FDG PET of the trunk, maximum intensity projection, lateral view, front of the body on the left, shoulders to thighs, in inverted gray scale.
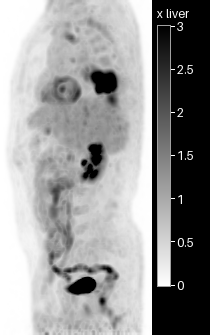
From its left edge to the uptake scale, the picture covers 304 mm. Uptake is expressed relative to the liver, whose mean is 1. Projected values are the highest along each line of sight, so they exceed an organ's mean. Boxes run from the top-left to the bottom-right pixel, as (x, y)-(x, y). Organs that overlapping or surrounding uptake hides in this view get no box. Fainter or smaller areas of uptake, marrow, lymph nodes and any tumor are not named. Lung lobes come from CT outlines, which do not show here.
Visible uptake, head to foot:
Heart: (32, 67)-(89, 110); up to 2.5 x liver
Liver: (26, 93)-(127, 160); around 1.2 on the scale as projected
Bladder: (61, 277)-(96, 295); peak above the display maximum of 3 x liver
Kidney region: (74, 134)-(109, 185); peak above the display maximum of 3 x liver
An area of increased uptake lies at the level of the chest, covering (81, 64)-(119, 95); peak above the display maximum of 3 x liver. There is a focus of increased uptake at the level of the lower chest or upper abdomen (up to 2.6 x liver), at (106, 92)-(118, 105). There is a focus of increased uptake at the level of the chest (up to 2.0 x liver), at (64, 32)-(75, 43).
Further areas of uptake project over the abdomen or pelvis at (51, 184)-(59, 203), (98, 264)-(113, 274), (63, 267)-(77, 273), (98, 297)-(105, 305), (51, 267)-(60, 275) and (86, 267)-(94, 273); highest among them: peak above the display maximum of 3 x liver.